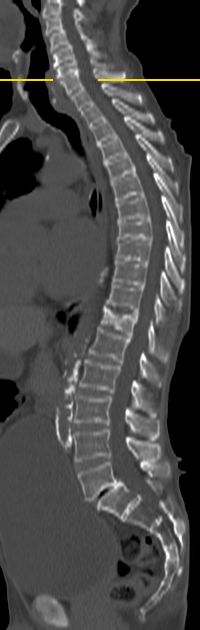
The yellow line on this side view shows where the following axial slice lies.
The line runs through the body of C7.
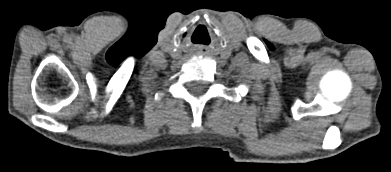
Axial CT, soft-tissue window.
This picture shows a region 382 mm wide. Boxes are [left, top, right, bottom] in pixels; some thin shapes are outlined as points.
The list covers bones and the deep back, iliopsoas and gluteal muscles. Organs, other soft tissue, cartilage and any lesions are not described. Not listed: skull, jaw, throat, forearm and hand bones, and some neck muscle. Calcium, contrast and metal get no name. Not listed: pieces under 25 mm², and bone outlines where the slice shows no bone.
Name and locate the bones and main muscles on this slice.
C7 vertebra: [169, 61, 218, 126]. Part of T1 at [212, 85, 239, 101] and [155, 93, 162, 98]. Left 1st rib at [235, 85, 247, 95]. Left clavicle: [246, 36, 268, 64]. Right clavicle at outline 129,57 134,60 133,66 122,91 110,109 100,113 110,80. Left humerus at [318, 69, 351, 102]. The right humerus is at [31, 55, 78, 113]. The left scapula is at [292, 92, 343, 119] and [323, 125, 341, 149]. Right scapula at [32, 114, 66, 132] and [87, 74, 102, 112]. Left deep back muscles: [205, 102, 234, 132]. The right deep back muscles are at [162, 101, 188, 129].